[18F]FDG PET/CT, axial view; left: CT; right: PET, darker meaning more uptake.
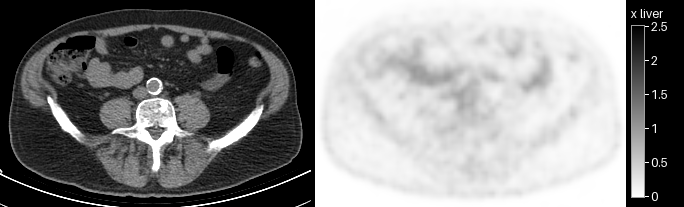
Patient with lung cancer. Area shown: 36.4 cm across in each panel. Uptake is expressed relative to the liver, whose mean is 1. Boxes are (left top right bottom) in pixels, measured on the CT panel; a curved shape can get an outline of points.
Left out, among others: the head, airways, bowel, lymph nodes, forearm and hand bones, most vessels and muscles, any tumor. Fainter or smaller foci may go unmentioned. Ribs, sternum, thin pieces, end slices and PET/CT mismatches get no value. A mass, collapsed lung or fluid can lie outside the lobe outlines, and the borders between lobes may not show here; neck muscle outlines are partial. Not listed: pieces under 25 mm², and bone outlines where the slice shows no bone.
Level of the iliac crests.
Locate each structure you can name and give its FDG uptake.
Aorta: (147 78 161 92). The IVC is at (133 86 146 98). Left paraspinal muscles, (162 141 208 185), about 0.3 x liver. The right paraspinal muscles are at (98 141 150 184), about 0.3 x liver. Left psoas muscle (176 96 207 128): about 0.2 x liver. Right psoas muscle, (102 99 130 127), about 0.4 x liver. Left iliac bone outline 260,109 257,121 244,135 220,148 211,145: about 0.3 x liver. Right iliac bone at outline 52,106 57,111 61,111 78,131 78,138 62,128 53,114. The vertebra is at outline 154,98 171,104 176,125 189,134 174,134 170,141 159,146 156,170 152,168 154,156 150,144 137,137 113,133 116,129 135,125 138,105, about 0.6 x liver.